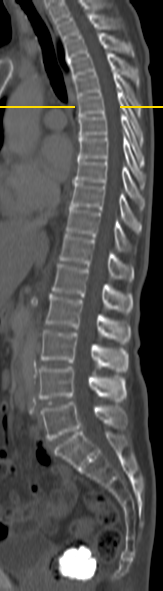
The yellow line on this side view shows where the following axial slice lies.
Level: T6.
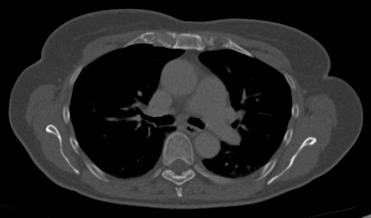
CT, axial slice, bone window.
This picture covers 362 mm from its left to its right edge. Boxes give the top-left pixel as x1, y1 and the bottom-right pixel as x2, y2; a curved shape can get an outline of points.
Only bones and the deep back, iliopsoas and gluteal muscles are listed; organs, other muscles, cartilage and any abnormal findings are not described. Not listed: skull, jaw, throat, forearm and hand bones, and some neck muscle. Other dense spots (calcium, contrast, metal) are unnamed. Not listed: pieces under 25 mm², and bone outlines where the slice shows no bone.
Labeled structures:
- Part of T5: x1=176 y1=187 x2=181 y2=195
- T6 vertebra: x1=164 y1=132 x2=192 y2=165 and x1=162 y1=170 x2=194 y2=185
- Left 2nd rib: x1=225 y1=41 x2=251 y2=55
- Left 3rd rib: x1=285 y1=73 x2=295 y2=88
- Left 4th rib: x1=292 y1=106 x2=298 y2=117
- Left 5th rib: x1=284 y1=129 x2=292 y2=145
- Left 6th rib: x1=256 y1=159 x2=275 y2=180
- Left 7th rib: x1=194 y1=163 x2=221 y2=183
- Right 2nd rib: x1=124 y1=35 x2=144 y2=46
- Right 3rd rib: x1=70 y1=67 x2=80 y2=83
- Right 4th rib: x1=64 y1=107 x2=69 y2=123
- Right 5th rib: x1=70 y1=138 x2=78 y2=154
- Right 6th rib: x1=87 y1=164 x2=107 y2=182
- Right 7th rib: x1=153 y1=168 x2=161 y2=175
- Sternum: x1=167 y1=33 x2=204 y2=49
- Left scapula: x1=268 y1=136 x2=315 y2=182
- Right scapula: x1=45 y1=124 x2=77 y2=172
- Left deep back muscles: x1=184 y1=179 x2=214 y2=195
- Right deep back muscles: x1=144 y1=181 x2=174 y2=195